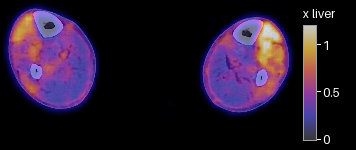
PET/CT with FDG, axial slice; fused image.
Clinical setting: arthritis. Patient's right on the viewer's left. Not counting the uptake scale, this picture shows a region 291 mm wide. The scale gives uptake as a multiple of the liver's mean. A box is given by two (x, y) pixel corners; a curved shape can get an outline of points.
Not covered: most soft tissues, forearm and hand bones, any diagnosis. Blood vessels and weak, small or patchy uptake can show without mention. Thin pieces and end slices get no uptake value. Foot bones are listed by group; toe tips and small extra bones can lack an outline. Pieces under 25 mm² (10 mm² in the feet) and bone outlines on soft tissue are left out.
Lower legs.
Outlined structures:
Left fibula: (257, 69)-(268, 86)
Right fibula: (29, 63)-(41, 79)
Left tibia: (234, 18)-(263, 45); mean uptake 0.1 times the liver's
Right tibia: (34, 11)-(62, 37); mean uptake 0.1 times the liver's
Focal uptake in the left lower leg, next to the left tibia, at (258, 22)-(282, 71): peak above 1.2 times the liver's mean, the top of the scale. Blood vessels and other physiologic uptake can look like this, as can disease.